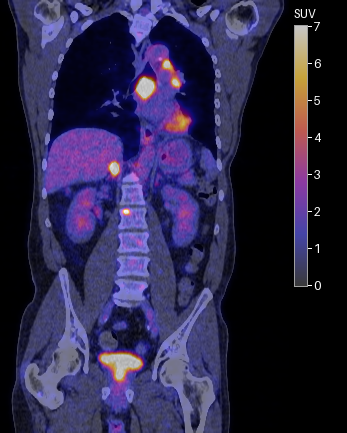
18F-FDG PET/CT, coronal view; fused image.
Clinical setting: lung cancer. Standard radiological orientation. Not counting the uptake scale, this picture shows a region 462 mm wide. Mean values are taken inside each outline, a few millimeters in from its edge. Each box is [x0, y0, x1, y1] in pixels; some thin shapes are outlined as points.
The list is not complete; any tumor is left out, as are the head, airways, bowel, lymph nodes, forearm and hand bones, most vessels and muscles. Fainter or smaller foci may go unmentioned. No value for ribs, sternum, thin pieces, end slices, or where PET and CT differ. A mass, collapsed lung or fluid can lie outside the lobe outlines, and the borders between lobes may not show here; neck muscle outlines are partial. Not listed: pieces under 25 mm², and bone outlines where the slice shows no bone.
The plane lies in the middle of the trunk.
| Structure | Location | Uptake |
|---|---|---|
| left adrenal gland | [156, 174, 161, 181] | - |
| right adrenal gland | [106, 167, 115, 179] | - |
| urinary bladder | [98, 354, 141, 370] | peak above SUV 7, the top of the scale |
| left kidney | [160, 186, 198, 246] | SUVmean 2.0 |
| right kidney | [65, 187, 96, 243] and [100, 186, 110, 190] | SUVmean 2.1 |
| liver | [46, 129, 122, 192] | SUVmean 2.2 |
| left lower lobe | [190, 118, 215, 156] | SUVmean 0.4 |
| right lower lobe | [48, 71, 138, 155] | SUVmean 0.5 |
| left upper lobe | [150, 17, 214, 123] | SUVmean 0.5 |
| right upper lobe | [57, 13, 133, 81] | SUVmean 0.4 |
| pancreas | [178, 174, 197, 186] | SUVmean 1.7 |
| spleen | [199, 148, 217, 179] | SUVmean 1.3 |
| stomach | [158, 139, 191, 171] | SUVmean 2.0 |
| myocardium | [169, 112, 188, 130] | SUVmean 5.0 |
| left atrium | [141, 97, 169, 119] | SUVmean 1.7 |
| aorta | [137, 144, 154, 177] and [149, 45, 168, 59] | SUVmean 2.1 |
| left iliac vein | [142, 300, 157, 336] | SUVmean 1.8 |
| right iliac vein | [98, 300, 112, 321] | SUVmean 1.4 |
| pulmonary artery | [159, 67, 171, 81] | SUVmean 1.8 |
| left gluteus medius | [197, 302, 217, 370] | SUVmean 0.7 |
| right gluteus medius | [27, 277, 61, 363] | SUVmean 0.6 |
| left gluteus minimus | [187, 319, 202, 372] | SUVmean 0.8 |
| right gluteus minimus | outline 60,298 63,298 64,306 63,333 47,357 37,363 37,360 48,348 56,323 | SUVmean 0.7 |
| left iliopsoas | outline 150,208 157,219 169,261 171,262 174,314 178,315 196,296 196,301 190,314 167,336 161,336 159,333 150,293 151,274 149,262 152,251 148,243 150,227 147,222 147,214 | SUVmean 0.6 |
| right iliopsoas | [69, 210, 117, 327] | SUVmean 0.6 |
| left ilium and acetabulum | outline 205,287 209,289 212,297 199,311 185,339 184,348 188,361 186,363 172,361 166,365 158,366 156,378 153,380 152,373 155,368 155,358 164,339 190,316 | SUVmean 0.8 |
| left inferior pubic (ischiopubic) ramus | [125, 388, 133, 402] | - |
| right ilium and acetabulum | outline 60,268 65,268 70,305 85,332 88,351 87,372 84,372 83,362 75,353 70,350 59,350 59,345 57,344 64,335 66,323 64,292 59,278 | SUVmean 0.9 |
| right inferior pubic (ischiopubic) ramus | [102, 386, 108, 398] | - |
| sacrum | [117, 302, 131, 306] | - |
| left clavicle | [197, 6, 209, 16] | SUVmean 0.8 |
| right clavicle | [75, 4, 91, 16] | SUVmean 1.1 |
| left femur | [159, 360, 213, 432] | SUVmean 0.5 |
| right femur | [24, 347, 80, 410] | SUVmean 0.5 |
| left humerus | [225, 0, 257, 35] | SUVmean 0.5 |
| right humerus | [34, 0, 59, 25] | SUVmean 0.5 |
| left scapula | [226, 28, 237, 38] and [210, 9, 218, 20] | - |
| right scapula | [42, 15, 63, 46] and [70, 11, 77, 21] | SUVmean 1.1 |
| vertebrae (parts of 10 levels) | [152, 0, 160, 3] and [131, 2, 140, 8] and outline 152,2 153,4 159,4 160,2 163,4 164,2 168,2 169,5 166,8 158,8 155,12 151,13 154,18 148,18 147,15 152,12 152,6 150,5 and [129, 15, 151, 33] and [132, 34, 144, 42] and [122, 172, 137, 181] and [120, 184, 144, 203] and [118, 208, 147, 228] and [117, 232, 147, 252] and [117, 257, 149, 275] and [114, 279, 146, 299] | SUVmean 1.6 away from the focus |
| right ribs | [120, 11, 131, 20] and [81, 21, 91, 29] and [66, 39, 71, 46] and [58, 54, 63, 63] and [52, 71, 57, 80] and [49, 88, 53, 96] and [48, 109, 52, 119] and [45, 135, 48, 143] and [42, 159, 45, 170] and [42, 187, 45, 198] and [46, 217, 49, 226] | - |
| left ribs | outline 169,7 170,9 173,9 174,12 178,15 181,15 187,22 187,25 182,21 177,20 173,16 170,16 169,14 165,14 163,12 164,9 168,9 and [153, 19, 156, 25] and [202, 39, 207, 46] and [211, 56, 216, 63] and [215, 69, 220, 76] and [215, 84, 218, 91] and [214, 99, 218, 108] and [215, 114, 218, 125] and [216, 137, 220, 147] and [217, 159, 220, 170] and [219, 189, 223, 198] and [214, 223, 218, 233] | - |
On PET there is increased uptake at [99, 352, 141, 381], in or next to the urinary bladder (peak above SUV 7, the top of the scale).
There is a focus of increased uptake in the chest, left of the midline (peak above SUV 7, the top of the scale), at [134, 75, 156, 98]. Focal uptake in the chest, left of the midline, next to the pulmonary artery and the left upper lobe, at [161, 58, 180, 87]: peak above SUV 7, the top of the scale. A focus of increased uptake lies in the spine, at [122, 208, 129, 215]; peak above SUV 7, the top of the scale.
There is increased uptake at [108, 161, 119, 175] (peak above SUV 7, the top of the scale).